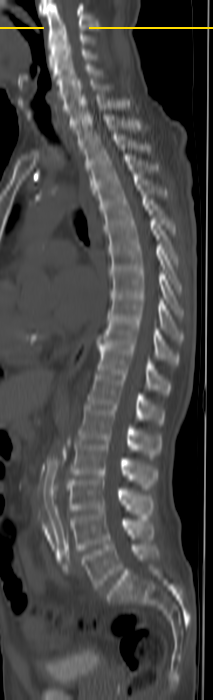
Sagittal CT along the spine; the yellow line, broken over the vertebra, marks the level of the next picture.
The slice is at C2.
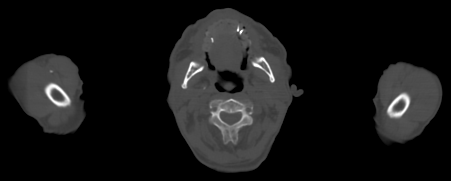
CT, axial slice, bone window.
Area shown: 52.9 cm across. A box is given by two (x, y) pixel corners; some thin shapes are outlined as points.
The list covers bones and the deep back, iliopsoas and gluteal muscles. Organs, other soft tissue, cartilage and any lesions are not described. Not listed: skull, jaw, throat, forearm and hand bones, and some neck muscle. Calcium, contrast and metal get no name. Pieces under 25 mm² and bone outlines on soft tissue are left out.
The C2 vertebra is at (209, 99)-(252, 143). Left humerus: (387, 92)-(410, 118). Right humerus: (44, 82)-(70, 107).